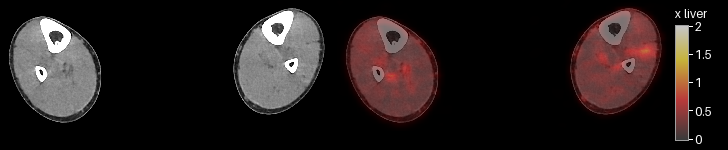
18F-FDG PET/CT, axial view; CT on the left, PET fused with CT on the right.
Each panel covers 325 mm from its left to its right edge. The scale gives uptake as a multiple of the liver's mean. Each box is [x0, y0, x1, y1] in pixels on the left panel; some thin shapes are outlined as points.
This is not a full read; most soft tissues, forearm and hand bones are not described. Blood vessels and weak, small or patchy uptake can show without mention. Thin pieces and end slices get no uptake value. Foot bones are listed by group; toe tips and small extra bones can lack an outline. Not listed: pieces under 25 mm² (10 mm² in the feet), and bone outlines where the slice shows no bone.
Lower legs.
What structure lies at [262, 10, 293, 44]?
Left tibia, mean uptake 0.1 times the liver's.
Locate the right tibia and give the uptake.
At [40, 17, 71, 53]; mean uptake 0.1 times the liver's.
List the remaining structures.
Left fibula: [285, 59, 298, 72]
Right fibula: [35, 65, 46, 81]